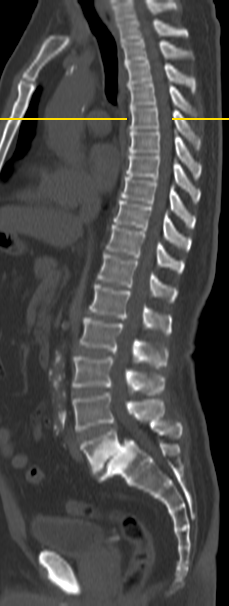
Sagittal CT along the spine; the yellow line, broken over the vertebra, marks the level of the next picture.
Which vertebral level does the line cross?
Level: T6.
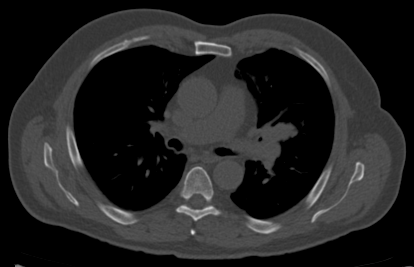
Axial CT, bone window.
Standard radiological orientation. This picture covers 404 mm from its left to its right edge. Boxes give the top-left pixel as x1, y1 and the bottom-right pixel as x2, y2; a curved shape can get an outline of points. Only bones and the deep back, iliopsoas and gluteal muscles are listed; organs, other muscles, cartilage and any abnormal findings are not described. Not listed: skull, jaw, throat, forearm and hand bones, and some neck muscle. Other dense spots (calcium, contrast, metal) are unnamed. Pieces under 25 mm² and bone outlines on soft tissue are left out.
T6 vertebra: x1=182 y1=166 x2=212 y2=202 and x1=176 y1=205 x2=222 y2=219. The left 4th rib is at x1=296 y1=49 x2=330 y2=87. Left 5th rib at outline 328,168 330,168 329,176 324,183 323,190 319,192 318,198 313,204 307,208 307,197 310,195 311,189 320,175. Left 6th rib: x1=247 y1=217 x2=279 y2=233. Right 4th rib: x1=90 y1=42 x2=126 y2=67. Right 5th rib at x1=66 y1=128 x2=82 y2=168. Right 6th rib at x1=100 y1=205 x2=136 y2=224. Left scapula: outline 357,162 361,162 364,167 362,178 349,186 346,194 337,204 312,221 312,217 317,211 331,206 342,197. Right scapula at outline 46,143 51,148 51,157 57,170 59,182 78,204 66,196 59,186 55,174 45,165 43,151. Left deep back muscles: x1=199 y1=217 x2=236 y2=241. Right deep back muscles at x1=151 y1=216 x2=190 y2=238.